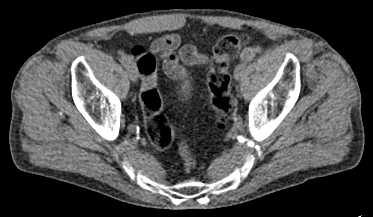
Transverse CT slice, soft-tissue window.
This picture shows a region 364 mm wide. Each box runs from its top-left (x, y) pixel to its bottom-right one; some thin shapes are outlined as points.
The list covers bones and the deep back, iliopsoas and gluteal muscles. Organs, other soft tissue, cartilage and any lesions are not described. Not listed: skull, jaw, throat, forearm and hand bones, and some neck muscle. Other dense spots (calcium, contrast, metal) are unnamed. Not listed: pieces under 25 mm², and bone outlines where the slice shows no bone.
Pelvic level.
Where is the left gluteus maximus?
Outline (338, 140) (344, 143) (346, 150) (337, 161) (287, 171) (260, 187) (239, 193) (239, 188) (279, 152) (310, 143).
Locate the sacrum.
Outline (238, 169) (238, 184) (220, 193) (208, 193) (206, 202) (199, 202) (199, 197) (193, 196) (174, 204) (167, 194) (154, 193) (138, 182) (140, 174) (164, 186) (187, 182) (210, 185) (226, 179).
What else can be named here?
Right gluteus medius: (19, 74) to (69, 141)
Right iliopsoas: (59, 43) to (126, 93)
Left gluteus minimus: outline (318, 65) (332, 69) (323, 93) (292, 124) (281, 128) (282, 120) (307, 88) (308, 69)
Left ilium: (248, 54) to (300, 141) and (241, 155) to (253, 176) and (247, 140) to (258, 148)
Right ilium: (71, 57) to (120, 139)
Left gluteus medius: (273, 69) to (352, 148)
Right gluteus maximus: outline (25, 139) (64, 143) (87, 152) (121, 172) (141, 189) (141, 194) (125, 193) (107, 182) (76, 171) (37, 164) (25, 151)
Left iliopsoas: (239, 40) to (309, 93)
Right gluteus minimus: outline (48, 65) (61, 69) (67, 97) (83, 115) (89, 130) (71, 124) (51, 101) (45, 87) (44, 69)